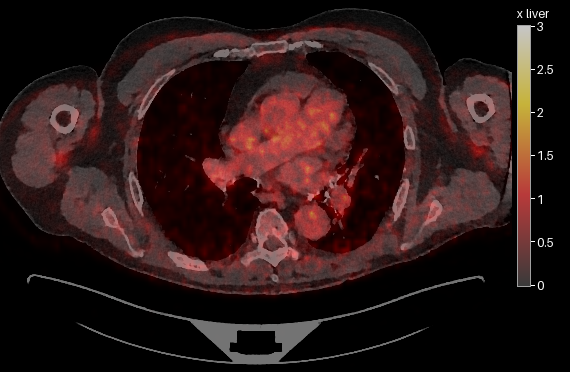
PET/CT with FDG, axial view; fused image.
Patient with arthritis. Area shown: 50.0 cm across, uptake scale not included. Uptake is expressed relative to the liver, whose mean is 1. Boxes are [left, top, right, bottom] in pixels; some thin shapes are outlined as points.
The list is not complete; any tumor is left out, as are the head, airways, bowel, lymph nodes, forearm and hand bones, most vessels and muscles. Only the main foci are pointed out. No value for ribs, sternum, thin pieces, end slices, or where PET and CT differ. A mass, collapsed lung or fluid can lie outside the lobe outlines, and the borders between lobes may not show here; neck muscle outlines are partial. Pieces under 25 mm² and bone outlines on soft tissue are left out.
Chest.
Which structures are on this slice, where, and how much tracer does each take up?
On this slice:
Left lower lobe: [310, 200, 387, 253]; mean uptake 0.3 times the liver's
Right lower lobe: [164, 191, 258, 260]; mean uptake 0.2 times the liver's
Left upper lobe: [308, 51, 404, 204]; mean uptake 0.2 times the liver's
Right upper lobe: [136, 60, 246, 230]; mean uptake 0.2 times the liver's
Aorta: [261, 93, 298, 131] and [296, 206, 329, 239]; mean uptake 0.9 times the liver's
Pulmonary artery: outline 317,89 333,90 342,98 342,109 336,123 319,143 297,149 257,174 240,172 228,179 220,176 223,164 290,129 300,117 306,100; mean uptake 0.9 times the liver's
Left deep back muscles: [280, 260, 320, 277]; mean uptake 0.3 times the liver's
Right deep back muscles: [228, 260, 270, 280]; mean uptake 0.3 times the liver's
Left humerus: [468, 93, 495, 121]; mean uptake 0.3 times the liver's
Right humerus: [50, 103, 77, 133]; mean uptake 0.3 times the liver's
Left scapula: outline 434,200 441,205 440,213 420,232 409,247 402,248 404,243 421,230 427,221 431,203
Right scapula: outline 106,209 111,209 117,224 128,238 129,245 136,252 142,252 142,256 135,256 130,251 120,231 107,227 101,214
Sternum: [252, 39, 287, 56]
Vertebrae (parts of two levels): [241, 209, 299, 265] and [272, 274, 277, 280]; mean uptake 0.5 times the liver's
Right ribs: outline 171,70 174,71 157,90 150,105 138,119 138,110 149,89 and [129, 173, 142, 216] and [169, 252, 208, 269]
Left ribs: [369, 63, 397, 94] and [405, 126, 414, 149] and [392, 180, 408, 222]